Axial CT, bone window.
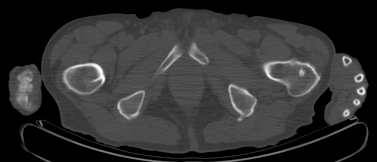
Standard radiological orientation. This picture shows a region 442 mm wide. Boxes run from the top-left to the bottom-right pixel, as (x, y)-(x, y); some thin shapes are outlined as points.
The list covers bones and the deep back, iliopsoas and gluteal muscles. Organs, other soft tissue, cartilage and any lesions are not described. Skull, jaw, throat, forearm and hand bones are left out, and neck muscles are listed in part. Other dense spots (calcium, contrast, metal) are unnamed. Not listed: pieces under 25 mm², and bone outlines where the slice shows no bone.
Pelvic level.
On this slice:
- Left ischium: (228, 84)-(256, 120)
- Left pubic bone: (187, 42)-(208, 66)
- Right ischium: (117, 90)-(144, 120)
- Right pubic bone: outline (175, 45) (179, 46) (182, 51) (181, 55) (163, 72) (156, 75) (155, 73) (159, 66)
- Left femur: (262, 59)-(319, 96)
- Right femur: (62, 62)-(105, 95)
- Left gluteus maximus: (205, 101)-(295, 142)
- Right gluteus maximus: (79, 102)-(177, 143)
- Left iliopsoas: (262, 35)-(288, 56)
- Right iliopsoas: (95, 47)-(114, 65)